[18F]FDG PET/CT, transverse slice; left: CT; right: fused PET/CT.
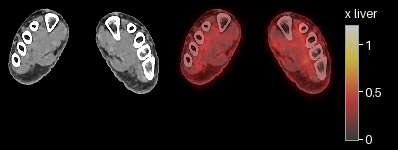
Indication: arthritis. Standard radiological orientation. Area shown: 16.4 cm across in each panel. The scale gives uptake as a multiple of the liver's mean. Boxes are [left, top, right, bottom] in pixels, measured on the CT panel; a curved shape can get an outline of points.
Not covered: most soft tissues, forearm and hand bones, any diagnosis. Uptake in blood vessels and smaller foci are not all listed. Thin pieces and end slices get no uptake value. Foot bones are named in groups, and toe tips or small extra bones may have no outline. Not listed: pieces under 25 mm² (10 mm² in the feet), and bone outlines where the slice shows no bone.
Ankle or foot level.
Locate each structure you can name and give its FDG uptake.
Left metatarsals [127, 24, 154, 79] and [106, 16, 120, 39]: about 0.2 x liver. The right metatarsals are at outline 32,21 39,22 39,26 31,37 27,53 20,59 19,67 15,67 12,64 12,54 17,50 21,34 28,29 and [43, 13, 57, 32], about 0.2 x liver.